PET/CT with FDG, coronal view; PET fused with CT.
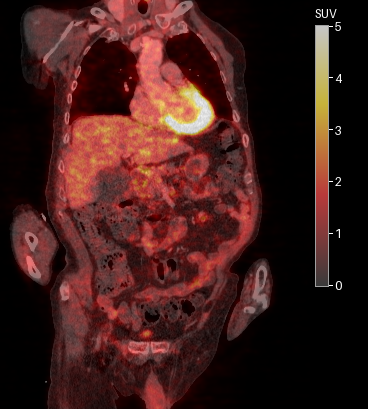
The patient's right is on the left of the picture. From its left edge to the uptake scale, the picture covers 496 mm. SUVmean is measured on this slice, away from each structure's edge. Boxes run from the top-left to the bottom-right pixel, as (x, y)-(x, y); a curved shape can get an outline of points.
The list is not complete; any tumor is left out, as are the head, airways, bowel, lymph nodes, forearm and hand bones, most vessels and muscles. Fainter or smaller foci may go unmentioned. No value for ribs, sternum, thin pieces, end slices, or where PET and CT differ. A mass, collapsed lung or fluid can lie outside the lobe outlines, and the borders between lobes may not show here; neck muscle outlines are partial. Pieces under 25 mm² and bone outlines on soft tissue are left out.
The plane lies in the middle of the trunk.
Anatomy and uptake:
Gallbladder: (96, 168)-(130, 203); SUVmean 0.7
Liver: (65, 115)-(191, 209); SUVmean 2.0
Right lower lobe: (70, 72)-(128, 122); SUVmean 0.5
Right middle lobe: (104, 71)-(135, 105); SUVmean 0.8
Left upper lobe: (166, 31)-(231, 118); SUVmean 0.6
Right upper lobe: (81, 38)-(136, 78); SUVmean 0.5
Pancreas: (145, 162)-(177, 202); SUVmean 1.6
Stomach: (184, 154)-(208, 180); SUVmean 1.3
Left thyroid lobe: (143, 19)-(148, 24)
Right thyroid lobe: (139, 15)-(142, 25)
Myocardium: outline (182, 86) (193, 87) (200, 91) (210, 101) (214, 110) (213, 122) (200, 132) (178, 132) (171, 129) (164, 122) (162, 109) (168, 112) (176, 123) (184, 127) (196, 127) (206, 120) (206, 106) (196, 95) (187, 93) (182, 96) (176, 96) (176, 89); SUVmean 4.6
Right atrium: (129, 87)-(160, 124); SUVmean 1.8
Left ventricle: (162, 94)-(206, 127); SUVmean 3.1
Right ventricle: (155, 116)-(163, 125)
Aorta: (139, 40)-(172, 103); SUVmean 1.8
Right femoral artery: (96, 335)-(99, 347)
Portal and splenic vein: (122, 153)-(130, 157)
Pulmonary artery: (159, 63)-(180, 82); SUVmean 1.3
Right iliopsoas: (70, 300)-(87, 334)
Left pubic bone near the pubic tubercle: (150, 342)-(168, 352); SUVmean 1.3
Right pubic bone: (128, 341)-(147, 354); SUVmean 1.4
Right ilium: (60, 282)-(69, 299); SUVmean 1.1
Left clavicle: outline (186, 0) (191, 1) (190, 7) (176, 17) (171, 17) (166, 27) (161, 27) (157, 23) (155, 18) (157, 14) (171, 12) (179, 3); SUVmean 0.5
Right clavicle: (91, 8)-(104, 18) and (128, 25)-(134, 33)
Right ribs: (106, 29)-(115, 39) and (84, 46)-(89, 53) and (75, 66)-(80, 77) and (71, 81)-(76, 89) and (68, 94)-(71, 102) and (65, 112)-(69, 123) and (63, 133)-(67, 142) and (59, 161)-(63, 171) and (59, 188)-(64, 198)
Left ribs: (179, 21)-(187, 32) and (196, 34)-(203, 42) and (211, 52)-(215, 59) and (220, 71)-(224, 82) and (226, 91)-(231, 100) and (232, 110)-(238, 120) and (242, 134)-(247, 146)